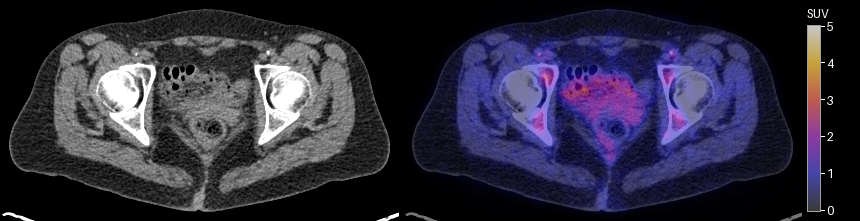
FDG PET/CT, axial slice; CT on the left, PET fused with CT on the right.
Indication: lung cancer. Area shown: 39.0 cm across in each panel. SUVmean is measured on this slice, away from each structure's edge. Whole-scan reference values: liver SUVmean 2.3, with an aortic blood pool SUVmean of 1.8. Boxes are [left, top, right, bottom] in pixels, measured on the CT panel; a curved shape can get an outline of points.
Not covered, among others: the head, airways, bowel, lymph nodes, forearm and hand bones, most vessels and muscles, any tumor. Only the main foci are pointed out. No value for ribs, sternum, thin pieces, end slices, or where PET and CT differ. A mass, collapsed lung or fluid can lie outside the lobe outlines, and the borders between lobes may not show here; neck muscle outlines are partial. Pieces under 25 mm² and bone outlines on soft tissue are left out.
The slice passes through the pelvis.
On this slice:
- Left external iliac or femoral artery: [266, 49, 274, 56]
- Right external iliac or femoral artery: [131, 47, 138, 56]
- Left external iliac or femoral vein: [259, 52, 267, 60]
- Right external iliac or femoral vein: [140, 49, 150, 59]
- Left gluteus maximus: outline 346,118 347,137 335,153 299,163 233,190 226,190 223,185 229,172 254,163 274,149 338,126; SUVmean about 0.6
- Right gluteus maximus: outline 62,120 78,134 128,147 152,163 181,172 184,182 176,186 165,185 114,163 71,153 60,140; SUVmean about 0.6
- Left gluteus medius: [317, 81, 348, 128]; SUVmean about 0.7
- Right gluteus medius: [55, 81, 88, 131]; SUVmean about 0.7
- Left gluteus minimus: outline 326,70 328,72 327,99 321,111 313,119 308,120 306,115 316,102
- Right gluteus minimus: [80, 94, 101, 120]
- Left iliopsoas: [274, 43, 310, 65]; SUVmean about 0.7
- Right iliopsoas: [95, 41, 131, 62]; SUVmean about 0.8
- Left hip bone around the acetabulum: [254, 64, 298, 143]; SUVmean about 1.4
- Right hip bone around the acetabulum: [111, 63, 154, 145]; SUVmean about 1.4
- Left femur: [271, 70, 311, 113]; SUVmean about 0.5
- Right femur: [96, 69, 138, 112]; SUVmean about 0.5